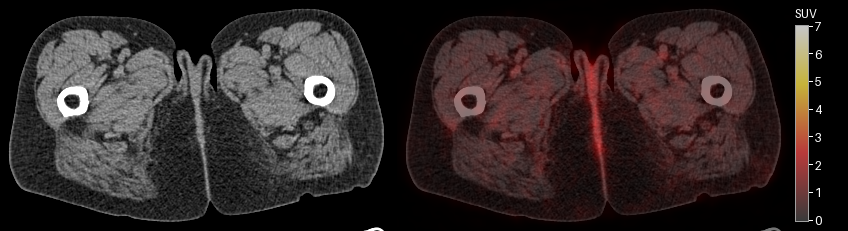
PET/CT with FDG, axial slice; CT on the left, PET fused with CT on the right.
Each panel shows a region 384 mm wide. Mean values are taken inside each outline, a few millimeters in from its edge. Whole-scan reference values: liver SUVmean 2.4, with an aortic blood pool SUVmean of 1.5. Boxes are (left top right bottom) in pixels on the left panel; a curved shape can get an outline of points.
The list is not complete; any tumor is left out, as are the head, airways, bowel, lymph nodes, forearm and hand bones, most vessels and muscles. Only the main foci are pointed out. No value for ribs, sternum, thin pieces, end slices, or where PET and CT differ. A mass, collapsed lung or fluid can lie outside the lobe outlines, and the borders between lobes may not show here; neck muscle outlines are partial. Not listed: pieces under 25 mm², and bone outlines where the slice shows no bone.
Upper thighs.
Left gluteus maximus, (287 121 346 175), SUVmean 0.5. Right gluteus maximus (57 136 149 197): SUVmean 0.5. Left femur (304 75 334 105): SUVmean 0.6. Right femur, (57 86 88 116), SUVmean 0.6.